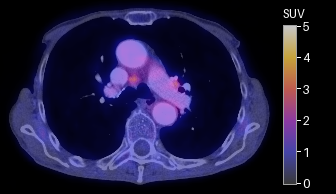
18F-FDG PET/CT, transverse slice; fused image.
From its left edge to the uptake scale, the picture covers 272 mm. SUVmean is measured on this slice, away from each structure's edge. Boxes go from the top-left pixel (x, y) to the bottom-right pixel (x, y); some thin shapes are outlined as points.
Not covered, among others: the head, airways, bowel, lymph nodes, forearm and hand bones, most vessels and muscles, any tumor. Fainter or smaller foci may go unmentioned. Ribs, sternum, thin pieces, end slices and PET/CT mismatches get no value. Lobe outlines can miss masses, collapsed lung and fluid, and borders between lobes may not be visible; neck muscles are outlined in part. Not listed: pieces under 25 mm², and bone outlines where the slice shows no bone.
Thoracic level.
Left lower lobe (160, 105) to (237, 158): SUVmean 0.4. The right lower lobe is at (61, 104) to (134, 158), SUVmean 0.4. Left upper lobe (138, 17) to (240, 109): SUVmean 0.3. Right upper lobe (43, 17) to (139, 143): SUVmean 0.3. Aorta, (117, 39) to (146, 67) and (152, 102) to (176, 126), SUVmean 1.5. Pulmonary artery, (149, 65) to (190, 107), SUVmean 1.6. Left deep back muscles: (146, 165) to (168, 178). Right deep back muscles (114, 162) to (136, 177): SUVmean 0.8. Left scapula: (215, 122) to (258, 164). Right scapula at (21, 124) to (69, 166). Sternum: (126, 11) to (155, 24). Vertebrae (parts of two levels) outline (138, 111) (153, 121) (156, 131) (154, 149) (168, 157) (174, 169) (167, 169) (156, 161) (138, 163) (134, 160) (124, 161) (113, 169) (109, 167) (129, 149) (126, 122) and (138, 165) to (143, 181): SUVmean 1.0. Right ribs: (40, 56) to (46, 81) and (38, 102) to (45, 121) and (49, 133) to (59, 150) and (98, 139) to (127, 169) and (69, 156) to (83, 166). The left ribs are at (232, 54) to (240, 70) and (240, 84) to (247, 98) and (237, 108) to (243, 121) and (220, 133) to (233, 153) and (156, 141) to (162, 150) and (165, 153) to (203, 168).